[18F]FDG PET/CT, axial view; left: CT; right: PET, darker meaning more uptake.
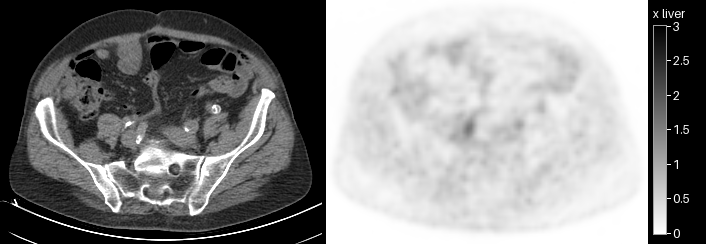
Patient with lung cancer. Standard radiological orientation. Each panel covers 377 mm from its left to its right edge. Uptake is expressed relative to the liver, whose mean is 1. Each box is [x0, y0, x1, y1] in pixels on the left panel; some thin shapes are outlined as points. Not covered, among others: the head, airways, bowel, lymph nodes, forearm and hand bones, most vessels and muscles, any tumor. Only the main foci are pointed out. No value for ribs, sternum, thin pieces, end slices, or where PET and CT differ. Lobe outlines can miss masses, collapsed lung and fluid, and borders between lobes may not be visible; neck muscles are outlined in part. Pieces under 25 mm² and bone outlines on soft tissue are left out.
Pelvic level.
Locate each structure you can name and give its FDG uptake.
[{"structure": "left iliac artery", "location": "[185, 121, 197, 131] and [207, 104, 220, 113]"}, {"structure": "right iliac artery", "location": "[123, 117, 134, 128]"}, {"structure": "left iliac vein", "location": "[164, 127, 197, 146]", "uptake": "about 0.7 x liver"}, {"structure": "right iliac vein", "location": "[121, 130, 134, 146]"}, {"structure": "left paraspinal muscles", "location": "[167, 204, 184, 215]"}, {"structure": "right paraspinal muscles", "location": "[124, 199, 150, 213]", "uptake": "about 0.4 x liver"}, {"structure": "left gluteus maximus", "location": "[209, 180, 263, 211]", "uptake": "about 0.3 x liver"}, {"structure": "right gluteus maximus", "location": "[73, 193, 104, 209]"}, {"structure": "left gluteus medius", "location": "outline 280,115 287,119 291,130 291,141 283,164 216,192 219,184 232,170 271,140", "uptake": "about 0.4 x liver"}, {"structure": "right gluteus medius", "location": "outline 30,129 34,129 57,153 83,171 100,194 91,194 37,169 31,163 27,151 27,134", "uptake": "about 0.4 x liver"}, {"structure": "left gluteus minimus", "location": "outline 270,104 276,108 270,136 260,147 237,163 238,156 261,136"}, {"structure": "left iliopsoas muscle", "location": "[202, 95, 260, 154]", "uptake": "about 0.4 x liver"}, {"structure": "right iliacus muscle", "location": "outline 59,118 64,122 75,147 93,144 103,153 103,160 95,162 87,159 67,145 57,128", "uptake": "about 0.5 x liver"}, {"structure": "right psoas muscle", "location": "[98, 115, 121, 143]", "uptake": "about 0.5 x liver"}, {"structure": "left iliac bone", "location": "outline 263,89 269,90 274,96 267,106 261,135 232,160 224,176 211,191 204,207 198,213 191,214 189,198 197,186 205,159 224,155 243,141 252,126", "uptake": "about 0.5 x liver"}, {"structure": "right iliac bone", "location": "outline 47,98 52,100 56,131 61,140 83,160 105,166 106,177 118,193 118,211 113,211 106,203 90,172 42,132 36,108", "uptake": "about 0.5 x liver"}, {"structure": "sacrum", "location": "[106, 141, 201, 204]", "uptake": "about 0.5 x liver"}]